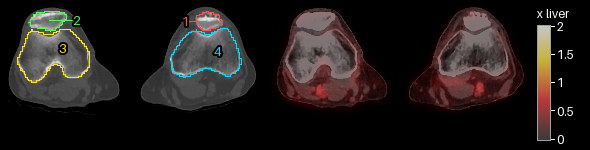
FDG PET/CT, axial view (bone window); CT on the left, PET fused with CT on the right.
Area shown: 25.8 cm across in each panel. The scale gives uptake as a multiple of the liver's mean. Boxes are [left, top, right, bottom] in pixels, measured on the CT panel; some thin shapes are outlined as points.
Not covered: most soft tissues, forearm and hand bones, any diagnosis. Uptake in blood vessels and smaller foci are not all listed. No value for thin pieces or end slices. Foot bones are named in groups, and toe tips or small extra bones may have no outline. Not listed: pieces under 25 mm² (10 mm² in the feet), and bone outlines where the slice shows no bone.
At or near the knees.
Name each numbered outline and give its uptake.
1: left patella, mean uptake 0.1 times the liver's
2: right patella, mean uptake 0.1 times the liver's
3: right femur, mean uptake 0.1 times the liver's
4: left femur, mean uptake 0.1 times the liver's